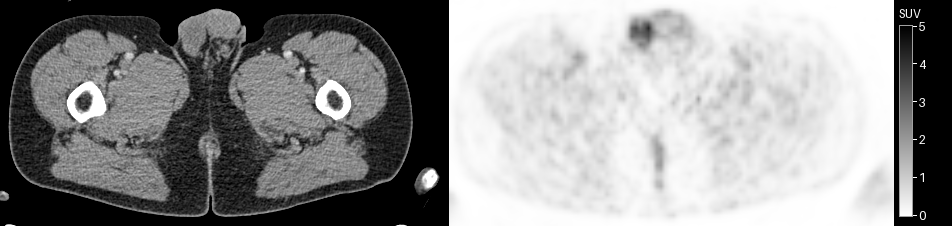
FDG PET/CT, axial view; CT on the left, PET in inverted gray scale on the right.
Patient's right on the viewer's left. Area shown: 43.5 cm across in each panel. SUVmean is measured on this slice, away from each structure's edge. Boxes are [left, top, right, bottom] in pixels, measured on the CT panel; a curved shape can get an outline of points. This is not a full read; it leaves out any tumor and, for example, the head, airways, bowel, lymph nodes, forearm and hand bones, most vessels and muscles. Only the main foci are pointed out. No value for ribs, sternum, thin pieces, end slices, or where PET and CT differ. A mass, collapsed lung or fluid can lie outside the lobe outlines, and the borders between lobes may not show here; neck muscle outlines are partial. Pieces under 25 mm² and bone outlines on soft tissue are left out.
Level of the upper thighs, below the pelvic bones.
On this slice:
Left gluteus maximus: [261, 132, 362, 194]; mean SUV 0.4
Right gluteus maximus: [56, 136, 163, 197]; mean SUV 0.5
Left femur: [316, 80, 350, 119]; mean SUV 0.8
Right femur: [67, 82, 106, 122]; mean SUV 0.7